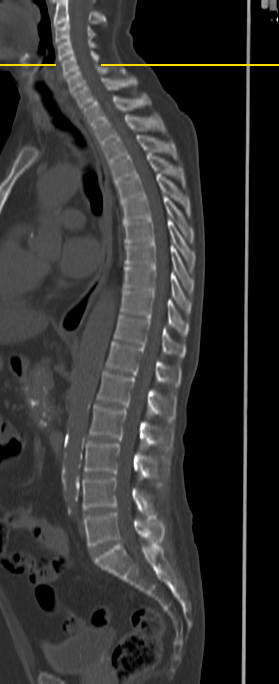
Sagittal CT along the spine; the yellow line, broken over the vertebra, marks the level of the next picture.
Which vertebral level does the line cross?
The line crosses the C5 vertebral body.
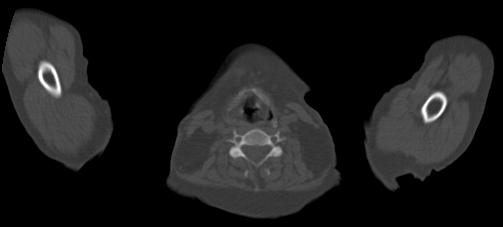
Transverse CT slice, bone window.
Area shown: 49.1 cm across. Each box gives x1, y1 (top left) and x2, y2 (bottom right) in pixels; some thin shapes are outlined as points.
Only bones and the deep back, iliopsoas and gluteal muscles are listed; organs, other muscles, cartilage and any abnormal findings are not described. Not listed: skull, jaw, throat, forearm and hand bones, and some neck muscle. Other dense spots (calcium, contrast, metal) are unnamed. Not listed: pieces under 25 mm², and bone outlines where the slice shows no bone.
| Structure | Location |
|---|---|
| C5 vertebra | x1=228 y1=129 x2=285 y2=160 |
| left humerus | x1=420 y1=91 x2=447 y2=123 |
| right humerus | x1=38 y1=60 x2=61 y2=97 |